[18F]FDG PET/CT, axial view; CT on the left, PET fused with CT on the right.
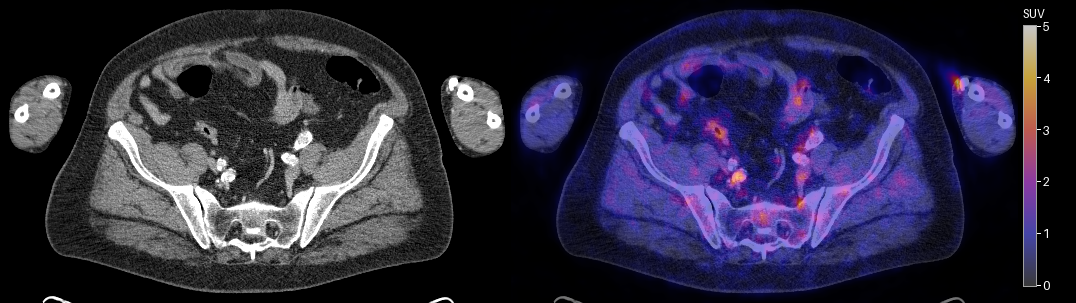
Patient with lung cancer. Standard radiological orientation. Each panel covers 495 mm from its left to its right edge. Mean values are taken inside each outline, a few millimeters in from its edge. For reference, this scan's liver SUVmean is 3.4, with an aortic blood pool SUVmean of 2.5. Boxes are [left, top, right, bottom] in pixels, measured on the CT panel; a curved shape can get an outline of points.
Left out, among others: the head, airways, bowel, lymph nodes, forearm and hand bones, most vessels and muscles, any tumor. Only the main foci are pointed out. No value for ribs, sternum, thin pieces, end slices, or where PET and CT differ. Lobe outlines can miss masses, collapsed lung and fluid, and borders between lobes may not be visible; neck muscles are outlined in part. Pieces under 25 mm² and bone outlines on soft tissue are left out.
Pelvis.
| Structure | Location | Uptake |
|---|---|---|
| left iliac artery | [295, 132, 311, 148] | - |
| right iliac artery | [216, 159, 225, 169] | - |
| left iliac vein | [286, 166, 300, 178] | - |
| right iliac vein | [207, 158, 217, 171] | - |
| left paraspinal muscles | [263, 249, 285, 263] | mean SUV 0.9 |
| right paraspinal muscles | [218, 247, 246, 262] | mean SUV 0.8 |
| left gluteus maximus | [303, 218, 409, 263] | mean SUV 0.7 |
| right gluteus maximus | [101, 221, 198, 263] | mean SUV 0.6 |
| left gluteus medius | [327, 141, 417, 226] | mean SUV 1.1 |
| right gluteus medius | [92, 152, 182, 226] | mean SUV 1.0 |
| left gluteus minimus | outline 389,133 392,133 392,141 383,165 371,178 361,183 372,168 381,142 | - |
| right gluteus minimus | outline 115,146 120,146 123,149 131,162 132,168 146,181 138,180 127,172 122,165 | - |
| left iliopsoas muscle | [299, 119, 377, 185] | mean SUV 1.0 |
| right iliopsoas muscle | [135, 130, 206, 183] | mean SUV 1.1 |
| left iliac bone | outline 381,115 391,118 392,125 380,142 371,168 362,180 335,199 311,240 305,246 299,245 307,207 316,187 337,184 361,165 375,137 | mean SUV 1.4 |
| right iliac bone | outline 118,121 128,130 141,160 153,173 178,186 192,186 208,230 208,248 203,248 193,237 173,196 139,174 126,149 110,137 110,127 | mean SUV 1.4 |
| sacrum | [196, 189, 311, 258] | mean SUV 1.4 |